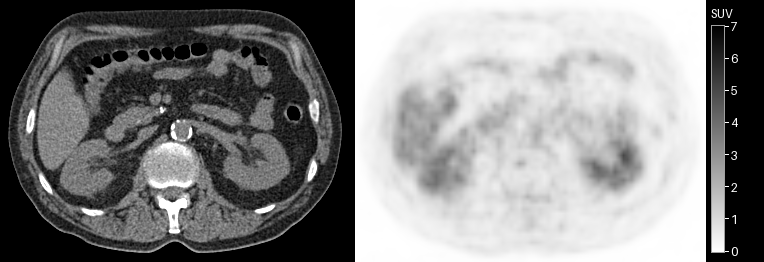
FDG PET/CT, axial view; CT on the left, PET in inverted gray scale on the right.
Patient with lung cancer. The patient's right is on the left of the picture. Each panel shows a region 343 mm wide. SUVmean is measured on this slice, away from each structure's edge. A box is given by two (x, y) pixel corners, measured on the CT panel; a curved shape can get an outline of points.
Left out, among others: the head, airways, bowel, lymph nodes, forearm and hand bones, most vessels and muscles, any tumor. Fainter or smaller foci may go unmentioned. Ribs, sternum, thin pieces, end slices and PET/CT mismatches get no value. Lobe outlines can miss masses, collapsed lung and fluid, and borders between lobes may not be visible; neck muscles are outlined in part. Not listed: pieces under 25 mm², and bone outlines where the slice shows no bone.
Abdominal level.
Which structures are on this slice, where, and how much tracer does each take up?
Outlined structures:
- Left kidney: (224, 134)-(289, 190); SUVmean about 3.2, above the liver
- Right kidney: (59, 138)-(114, 194); SUVmean about 3.0, above the liver
- Liver: (38, 69)-(89, 170); SUVmean about 2.5
- Pancreas: (121, 106)-(157, 126); SUVmean about 2.0, below the liver
- Aorta: (172, 120)-(191, 139); SUVmean about 1.9, below the liver
- Inferior vena cava: (138, 126)-(155, 139)
- Left deep back muscles: (181, 201)-(251, 239); SUVmean about 0.7
- Right deep back muscles: (95, 206)-(166, 239); SUVmean about 0.7
- Left psoas: (199, 169)-(211, 188)
- Right psoas: (133, 171)-(143, 190)
- Vertebrae (parts of two levels): (158, 143)-(188, 154) and (153, 181)-(189, 186) and (159, 198)-(186, 233)
- Right ribs: (27, 109)-(34, 131) and (39, 174)-(51, 193) and (82, 208)-(101, 214)
- Left ribs: (310, 100)-(318, 120) and (309, 160)-(315, 180) and (256, 204)-(274, 213)
Increased uptake in or close to the left kidney lies at (266, 150)-(274, 163); peak SUV 5.0 in this picture.